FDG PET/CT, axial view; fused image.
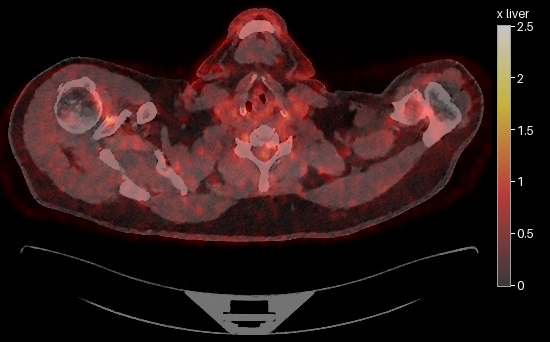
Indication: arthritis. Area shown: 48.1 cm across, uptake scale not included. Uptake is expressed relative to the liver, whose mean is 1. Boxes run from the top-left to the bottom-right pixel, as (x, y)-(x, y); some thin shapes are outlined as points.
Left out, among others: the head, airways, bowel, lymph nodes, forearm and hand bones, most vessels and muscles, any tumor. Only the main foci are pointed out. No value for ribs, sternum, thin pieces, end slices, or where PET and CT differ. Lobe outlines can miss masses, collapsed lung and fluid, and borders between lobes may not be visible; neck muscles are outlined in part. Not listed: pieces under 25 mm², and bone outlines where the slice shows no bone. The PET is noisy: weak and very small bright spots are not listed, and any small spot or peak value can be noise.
Level of the middle cervical spine.
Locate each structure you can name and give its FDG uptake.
Anatomy and uptake:
Left deep back muscles (part): (271, 158)-(301, 188); mean uptake 0.4 times the liver's
Right deep back muscles (part): (222, 160)-(255, 190); mean uptake 0.4 times the liver's
Left clavicle: (387, 90)-(425, 122); mean uptake 0.6 times the liver's
Right clavicle: (136, 100)-(158, 122); mean uptake 0.4 times the liver's
Right humerus: (54, 77)-(102, 133); mean uptake 0.2 times the liver's
Left scapula: (420, 82)-(460, 152); mean uptake 0.3 times the liver's
Right scapula: (91, 108)-(136, 141) and outline (103, 148) (110, 148) (128, 178) (151, 194) (148, 201) (123, 195) (122, 174) (100, 158) and outline (152, 153) (159, 156) (158, 169) (160, 171) (182, 180) (185, 186) (184, 195) (154, 173); mean uptake 0.4 times the liver's
Cervical vertebrae (parts of two levels): (255, 125)-(273, 133) and outline (252, 133) (263, 140) (277, 133) (283, 143) (293, 136) (291, 152) (280, 156) (268, 170) (267, 190) (260, 189) (262, 173) (257, 165) (250, 159) (238, 158) (234, 153) (235, 137) (248, 142)